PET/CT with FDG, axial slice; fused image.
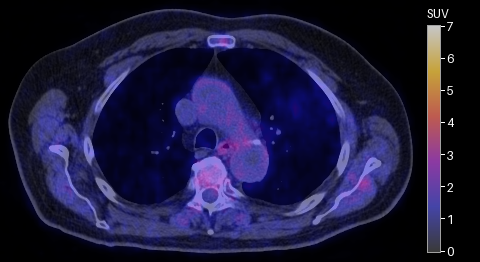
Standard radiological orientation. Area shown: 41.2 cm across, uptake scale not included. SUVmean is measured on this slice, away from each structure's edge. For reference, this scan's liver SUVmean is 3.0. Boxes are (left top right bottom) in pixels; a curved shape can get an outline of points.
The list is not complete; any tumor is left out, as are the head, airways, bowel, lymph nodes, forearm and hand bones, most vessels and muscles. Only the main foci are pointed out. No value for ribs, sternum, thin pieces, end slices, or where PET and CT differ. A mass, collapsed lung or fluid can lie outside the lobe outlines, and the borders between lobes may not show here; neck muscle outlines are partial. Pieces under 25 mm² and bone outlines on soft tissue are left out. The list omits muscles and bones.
Chest.
Outlined structures:
- Left lower lobe: (242 166 329 203); SUVmean 0.6, well below the liver
- Right lower lobe: (113 178 160 202)
- Left upper lobe: (219 49 338 169); SUVmean 0.8, well below the liver
- Right upper lobe: (93 49 211 200); SUVmean 0.5, well below the liver
- Aorta: (193 78 267 182); SUVmean 1.5, below the liver